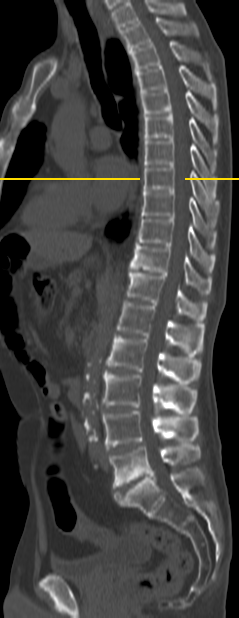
The yellow line on this side view shows where the following axial slice lies.
The line runs through the body of T8.
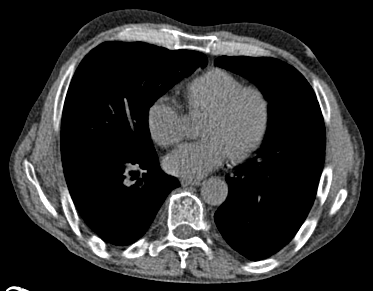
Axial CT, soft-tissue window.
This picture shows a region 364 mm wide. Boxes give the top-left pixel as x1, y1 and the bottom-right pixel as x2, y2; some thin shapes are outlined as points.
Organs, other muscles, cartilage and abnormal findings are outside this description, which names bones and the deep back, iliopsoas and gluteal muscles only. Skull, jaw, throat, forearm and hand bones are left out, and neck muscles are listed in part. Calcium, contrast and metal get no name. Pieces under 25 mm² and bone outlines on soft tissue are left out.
[{"structure": "part of T7", "location": "x1=179 y1=252 x2=187 y2=266"}, {"structure": "T8 vertebra", "location": "x1=150 y1=193 x2=212 y2=258"}, {"structure": "left 5th rib", "location": "x1=314 y1=82 x2=329 y2=121"}, {"structure": "left 6th rib", "location": "x1=317 y1=168 x2=330 y2=204"}, {"structure": "left 7th rib", "location": "x1=294 y1=221 x2=315 y2=251"}, {"structure": "left 8th rib", "location": "x1=242 y1=259 x2=275 y2=272"}, {"structure": "right 5th rib", "location": "outline 71,65 72,74 62,102 61,117 58,126 54,129 54,105 57,92"}, {"structure": "right 6th rib", "location": "x1=62 y1=196 x2=79 y2=235"}, {"structure": "right 7th rib", "location": "x1=90 y1=238 x2=109 y2=257"}, {"structure": "right 8th rib", "location": "x1=125 y1=239 x2=148 y2=257"}, {"structure": "sternum", "location": "x1=172 y1=31 x2=214 y2=51"}, {"structure": "left scapula", "location": "x1=331 y1=190 x2=346 y2=212"}, {"structure": "right scapula", "location": "outline 26,162 32,166 35,178 54,210 54,214 44,205 37,188 28,178"}, {"structure": "left deep back muscles", "location": "x1=188 y1=252 x2=230 y2=274"}, {"structure": "right deep back muscles", "location": "x1=139 y1=250 x2=178 y2=271"}]